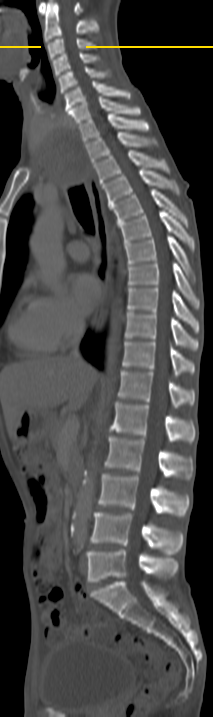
Sagittal CT along the spine; the yellow line, broken over the vertebra, marks the level of the next picture.
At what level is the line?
Level: C3.
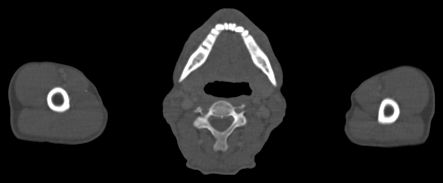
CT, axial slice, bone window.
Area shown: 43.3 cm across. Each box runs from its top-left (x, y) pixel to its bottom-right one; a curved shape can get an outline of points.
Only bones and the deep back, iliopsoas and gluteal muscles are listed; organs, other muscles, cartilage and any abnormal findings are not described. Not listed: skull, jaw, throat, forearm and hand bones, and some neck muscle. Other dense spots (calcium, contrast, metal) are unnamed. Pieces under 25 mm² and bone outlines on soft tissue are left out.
C3 vertebra at (194, 101) to (245, 150). Left humerus at (378, 97) to (399, 124). Right humerus at (47, 86) to (69, 112).